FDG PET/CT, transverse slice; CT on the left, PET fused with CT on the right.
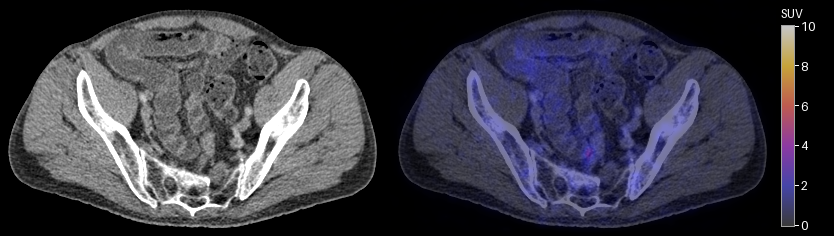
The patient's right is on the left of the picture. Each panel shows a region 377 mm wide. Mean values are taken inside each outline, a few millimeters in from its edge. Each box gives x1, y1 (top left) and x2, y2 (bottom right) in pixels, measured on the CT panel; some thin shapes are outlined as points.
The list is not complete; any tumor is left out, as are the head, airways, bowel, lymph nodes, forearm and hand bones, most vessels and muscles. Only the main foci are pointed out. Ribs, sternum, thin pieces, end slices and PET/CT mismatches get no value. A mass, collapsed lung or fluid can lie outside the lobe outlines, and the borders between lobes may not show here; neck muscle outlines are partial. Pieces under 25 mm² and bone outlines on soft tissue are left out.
The slice passes through the pelvis.
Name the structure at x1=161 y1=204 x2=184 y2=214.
Right paraspinal muscles.
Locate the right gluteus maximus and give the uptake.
Outline 51,156 64,156 109,173 132,192 140,201 141,208 130,208 89,186 59,179 41,163; mean SUV 0.3.
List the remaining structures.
Left gluteus medius: outline 335,75 349,84 354,96 360,126 357,149 343,159 276,172 288,153 314,140 333,125 333,110 325,97 325,81; mean SUV 0.4
Sacrum: x1=141 y1=150 x2=243 y2=215; mean SUV 0.9
Right iliopsoas muscle: x1=81 y1=53 x2=135 y2=122; mean SUV 0.6
Right iliac artery: x1=139 y1=92 x2=146 y2=102
Left gluteus minimus: x1=288 y1=78 x2=327 y2=145; mean SUV 0.4
Right gluteus medius: outline 48,72 56,78 58,112 64,125 109,155 115,168 97,165 69,152 37,152 28,145 28,113 37,84; mean SUV 0.4
Left iliac bone: outline 299,79 304,79 309,86 303,122 273,158 257,188 241,199 245,161 258,146 262,127 288,102; mean SUV 1.2
Right iliac bone: outline 81,70 89,76 100,105 127,130 138,147 147,202 139,199 130,188 102,136 79,109 77,76; mean SUV 1.2
Right iliac vein: x1=141 y1=104 x2=150 y2=120
Right gluteus minimus: outline 64,67 72,72 76,108 100,136 100,145 77,131 64,114 59,95 59,79; mean SUV 0.5
Left iliopsoas muscle: outline 302,53 312,56 312,65 295,79 286,100 266,120 262,120 254,112 254,98 285,64; mean SUV 0.6
Left gluteus maximus: outline 335,161 346,164 346,168 334,183 287,195 257,211 239,212 253,196 274,181; mean SUV 0.4
Left iliac artery: x1=245 y1=107 x2=252 y2=114
Left iliac vein: x1=238 y1=115 x2=250 y2=131